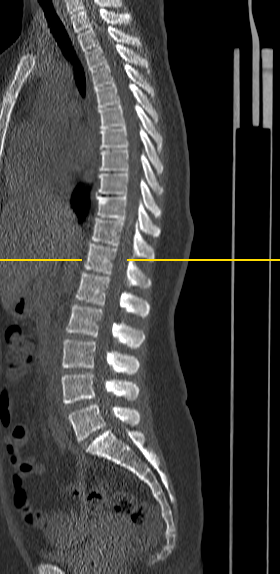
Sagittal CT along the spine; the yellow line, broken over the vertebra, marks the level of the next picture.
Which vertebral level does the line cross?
The slice is at T12.
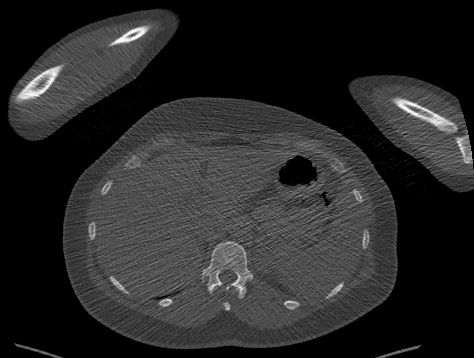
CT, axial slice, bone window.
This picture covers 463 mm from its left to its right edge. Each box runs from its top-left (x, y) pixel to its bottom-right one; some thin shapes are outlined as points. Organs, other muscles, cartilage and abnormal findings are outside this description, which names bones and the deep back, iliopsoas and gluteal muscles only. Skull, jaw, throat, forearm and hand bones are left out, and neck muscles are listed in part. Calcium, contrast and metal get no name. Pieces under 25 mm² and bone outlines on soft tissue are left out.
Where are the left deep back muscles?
At (234, 290) to (286, 326).
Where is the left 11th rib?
At (284, 300) to (298, 308).
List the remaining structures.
Left 7th rib: (334, 161) to (344, 172)
Right 8th rib: (102, 180) to (111, 195)
Part of T11: (224, 302) to (229, 309)
Left 10th rib: (326, 283) to (342, 297)
Right 12th rib: (202, 270) to (207, 279)
Right deep back muscles: (167, 290) to (220, 323)
T12 vertebra: (208, 242) to (249, 297)
Left 9th rib: (362, 230) to (368, 248)
Right 7th rib: (126, 156) to (137, 168)
Left 8th rib: (353, 189) to (361, 201)
Right 10th rib: (110, 276) to (129, 294)
Right 9th rib: (89, 222) to (95, 239)
Right 11th rib: (158, 299) to (171, 306)